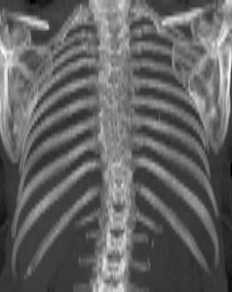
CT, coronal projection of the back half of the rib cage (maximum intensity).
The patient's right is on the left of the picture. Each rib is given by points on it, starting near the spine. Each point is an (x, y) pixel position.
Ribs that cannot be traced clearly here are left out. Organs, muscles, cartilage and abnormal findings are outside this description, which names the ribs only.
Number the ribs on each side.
Right 1st rib: (80, 11) (63, 28)
Left 1st rib: (162, 26)
Right 2nd rib: (83, 21)
Left 2nd rib: (162, 17) (184, 38)
Right 3rd rib: (84, 37) (64, 44) (41, 68)
Left 3rd rib: (142, 31)
Right 4th rib: (84, 46) (64, 57)
Left 4th rib: (143, 45) (164, 49)
Right 5th rib: (84, 62) (62, 73) (41, 96)
Left 5th rib: (142, 62) (163, 68)
Right 6th rib: (83, 81) (61, 93) (41, 110)
Left 6th rib: (141, 81) (161, 86) (181, 95)
Right 7th rib: (82, 103) (62, 114) (41, 127)
Left 7th rib: (140, 100) (161, 106) (182, 114)
Right 8th rib: (83, 126) (63, 137) (43, 147)
Left 8th rib: (141, 120) (162, 126) (183, 138)
Right 9th rib: (85, 146) (65, 160) (45, 173)
Left 9th rib: (142, 139) (164, 151) (186, 163)
Right 10th rib: (86, 167) (67, 183) (47, 200)
Left 10th rib: (145, 164) (167, 178) (188, 196)
Right 11th rib: (88, 195) (67, 217) (44, 247)
Left 11th rib: (147, 194) (167, 213) (187, 237)
Right 12th rib: (88, 220)
Left 12th rib: (146, 222)